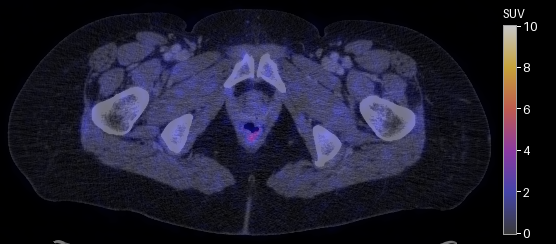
FDG PET/CT, axial view; fused image.
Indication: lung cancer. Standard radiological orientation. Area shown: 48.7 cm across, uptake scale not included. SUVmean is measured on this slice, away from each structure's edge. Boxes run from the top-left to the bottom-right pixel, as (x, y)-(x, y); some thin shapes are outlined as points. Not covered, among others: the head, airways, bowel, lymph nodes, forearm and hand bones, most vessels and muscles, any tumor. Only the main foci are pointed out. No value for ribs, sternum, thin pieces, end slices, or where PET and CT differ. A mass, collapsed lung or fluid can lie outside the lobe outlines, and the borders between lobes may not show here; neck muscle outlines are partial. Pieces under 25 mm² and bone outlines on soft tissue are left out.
Pelvis.
Outlined structures:
Left gluteus maximus: (272, 139)-(419, 197); mean SUV 0.6
Right gluteus maximus: (86, 131)-(230, 190); mean SUV 0.7
Left iliopsoas muscle: (348, 70)-(373, 93); mean SUV 1.1
Right iliopsoas muscle: (134, 59)-(160, 84); mean SUV 0.9
Left ischium: (314, 125)-(340, 167); mean SUV 1.2
Left pubis: (257, 51)-(285, 92); mean SUV 1.5
Right ischium: (161, 113)-(191, 152); mean SUV 1.3
Right pubis: (223, 51)-(253, 87); mean SUV 1.3
Left femur: (360, 95)-(415, 141); mean SUV 0.8
Right femur: (92, 87)-(149, 134); mean SUV 0.8